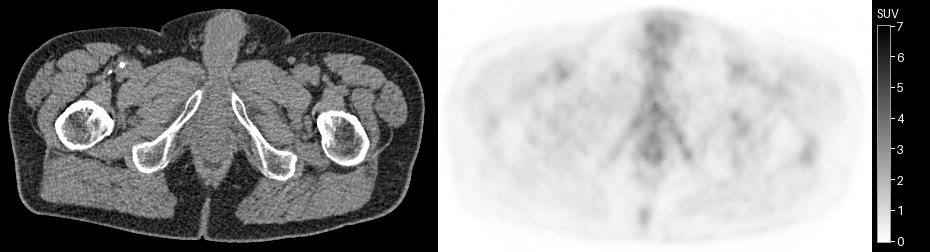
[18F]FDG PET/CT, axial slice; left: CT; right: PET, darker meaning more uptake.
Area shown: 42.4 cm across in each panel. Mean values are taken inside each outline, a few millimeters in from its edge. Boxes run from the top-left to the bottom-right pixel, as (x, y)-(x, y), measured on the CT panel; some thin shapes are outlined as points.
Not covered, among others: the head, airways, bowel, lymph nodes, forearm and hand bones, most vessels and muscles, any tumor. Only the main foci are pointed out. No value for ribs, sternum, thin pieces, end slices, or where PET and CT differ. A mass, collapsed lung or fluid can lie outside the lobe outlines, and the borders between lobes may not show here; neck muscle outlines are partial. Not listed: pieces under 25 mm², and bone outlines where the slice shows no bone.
The slice passes through the pelvis.
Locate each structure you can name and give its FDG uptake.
Left gluteus maximus, (239, 170)-(372, 223), mean SUV 0.7. Right gluteus maximus (49, 156)-(174, 215): mean SUV 0.6. The left iliopsoas muscle is at (323, 88)-(342, 107), mean SUV 1.2. Right iliopsoas muscle (90, 82)-(109, 101): mean SUV 1.1. Left ischiopubic ramus and ischium, outline (232, 91) (266, 143) (276, 150) (295, 154) (291, 177) (276, 180) (262, 172) (261, 162) (233, 110), mean SUV 0.7. Right ischiopubic ramus and ischium, outline (198, 90) (201, 97) (197, 107) (169, 144) (168, 163) (152, 172) (139, 170) (133, 161) (133, 145) (154, 141) (168, 130), mean SUV 0.8. Left femur, (317, 110)-(369, 165), mean SUV 0.7. Right femur, (55, 100)-(113, 149), mean SUV 0.7.